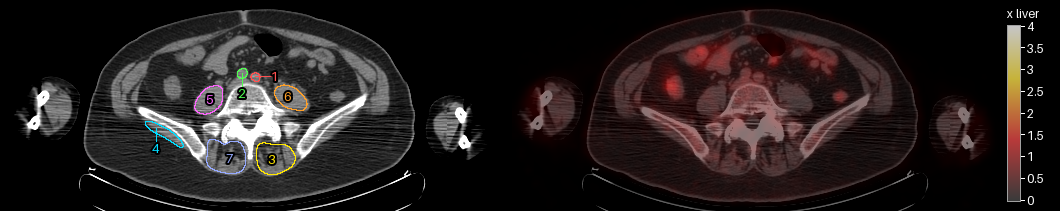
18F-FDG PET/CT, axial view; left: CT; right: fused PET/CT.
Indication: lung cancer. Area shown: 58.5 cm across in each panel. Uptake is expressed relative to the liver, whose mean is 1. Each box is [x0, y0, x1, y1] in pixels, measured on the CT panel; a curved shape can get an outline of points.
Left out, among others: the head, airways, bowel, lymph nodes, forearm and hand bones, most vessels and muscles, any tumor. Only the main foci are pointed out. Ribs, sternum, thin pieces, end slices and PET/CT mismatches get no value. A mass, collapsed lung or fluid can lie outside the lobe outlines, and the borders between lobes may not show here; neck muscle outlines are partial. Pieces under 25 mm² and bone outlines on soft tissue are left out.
Level of the iliac crests.
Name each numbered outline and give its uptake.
1: left common iliac artery
2: right common iliac artery
3: left deep back muscles, mean uptake 0.2 times the liver's
4: right gluteus medius
5: right psoas, mean uptake 0.3 times the liver's
6: left psoas, mean uptake 0.2 times the liver's
7: right deep back muscles, mean uptake 0.3 times the liver's
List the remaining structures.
Left common iliac vein: [239, 79, 246, 82]
Right common iliac vein: [228, 79, 238, 87]
Left gluteus medius: [323, 134, 330, 139]
Left ilium: outline 364,95 362,105 328,127 301,157 297,151 298,143 313,124; mean uptake 0.4 times the liver's
Right ilium: outline 138,108 150,110 190,128 204,147 200,160 176,133 145,117; mean uptake 0.6 times the liver's
Sacrum: [203, 123, 218, 135] and [285, 123, 297, 132]
Vertebra: outline 244,84 260,87 272,105 283,112 280,115 270,115 266,119 273,138 269,135 257,136 252,143 250,158 246,143 237,137 230,138 227,133 237,125 251,131 264,113 259,110 248,114 231,112 218,116 230,93; mean uptake 0.5 times the liver's